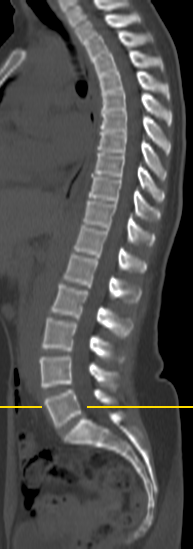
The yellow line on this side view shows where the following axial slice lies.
Level: L5.
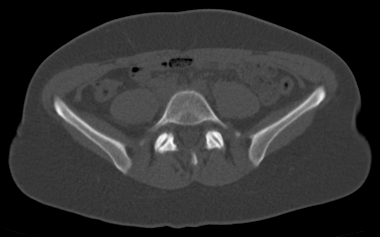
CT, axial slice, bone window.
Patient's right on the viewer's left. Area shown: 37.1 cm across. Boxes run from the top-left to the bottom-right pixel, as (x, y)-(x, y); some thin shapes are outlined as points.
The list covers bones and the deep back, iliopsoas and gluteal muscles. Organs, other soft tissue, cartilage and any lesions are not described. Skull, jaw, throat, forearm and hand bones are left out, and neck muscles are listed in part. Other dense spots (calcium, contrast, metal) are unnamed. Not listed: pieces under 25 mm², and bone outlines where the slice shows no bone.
L5 vertebra: (152, 91)-(225, 130) and (160, 136)-(175, 152) and (206, 134)-(220, 148) and (192, 153)-(195, 162). Left ilium at outline (321, 85) (325, 88) (325, 98) (284, 127) (266, 146) (262, 161) (253, 167) (249, 159) (250, 134) (285, 116). Right ilium at outline (55, 96) (99, 133) (125, 145) (126, 155) (131, 160) (128, 172) (121, 172) (103, 148) (56, 113) (53, 107). Sacrum: (235, 131)-(240, 138). Left deep back muscles at (201, 149)-(246, 184). The right deep back muscles are at (135, 149)-(188, 187). The left gluteus medius is at outline (307, 113) (314, 113) (314, 119) (305, 132) (285, 147) (270, 152) (273, 140). Right gluteus medius: outline (63, 123) (77, 129) (95, 143) (106, 154) (106, 158) (99, 158) (88, 148) (73, 141) (64, 130). Left psoas at (212, 82)-(257, 116). Left iliacus: (256, 105)-(291, 125). The right psoas is at (110, 88)-(157, 122). Right iliacus: (78, 111)-(119, 135).